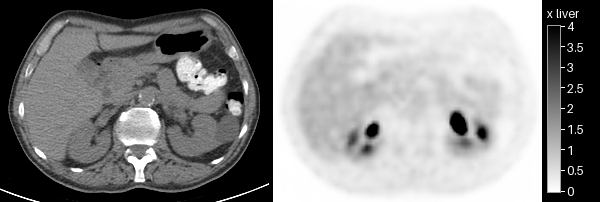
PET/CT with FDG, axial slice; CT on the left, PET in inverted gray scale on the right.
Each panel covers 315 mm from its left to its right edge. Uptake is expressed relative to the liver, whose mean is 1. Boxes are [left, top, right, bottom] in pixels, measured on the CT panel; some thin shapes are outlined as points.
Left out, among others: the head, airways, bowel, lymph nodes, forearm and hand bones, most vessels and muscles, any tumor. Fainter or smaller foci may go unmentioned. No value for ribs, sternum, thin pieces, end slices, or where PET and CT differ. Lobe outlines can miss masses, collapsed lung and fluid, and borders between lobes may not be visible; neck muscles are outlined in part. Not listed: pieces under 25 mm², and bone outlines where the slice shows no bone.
The slice passes through the abdomen.
On this slice:
Gallbladder: [77, 59, 95, 79]; mean uptake 0.6 times the liver's
Left kidney: [168, 115, 220, 155]; mean uptake 2.0 times the liver's
Right kidney: [69, 121, 110, 161]; mean uptake 1.9 times the liver's
Liver: [25, 28, 152, 160]; mean uptake on this slice 1.0 times the whole liver's mean
Pancreas: [106, 66, 150, 92]; mean uptake 0.8 times the liver's
Stomach: [104, 28, 210, 71]; mean uptake 0.4 times the liver's
Aorta: [138, 87, 156, 105]; mean uptake 0.9 times the liver's
Inferior vena cava: [111, 92, 129, 104]
Left deep back muscles: [146, 159, 203, 183]; mean uptake 0.4 times the liver's
Right deep back muscles: [83, 163, 132, 183]; mean uptake 0.4 times the liver's
Left psoas: [160, 135, 164, 146]
Right psoas: [114, 140, 119, 150]
Vertebrae (parts of two levels): [118, 109, 159, 145] and [147, 148, 156, 159] and [128, 155, 151, 181]
Right ribs: [26, 65, 32, 76] and [19, 103, 22, 116] and [35, 148, 44, 158] and [71, 169, 81, 171]
Left ribs: [243, 81, 248, 92] and [240, 125, 246, 136] and [212, 158, 222, 163]
On PET there is increased uptake at [176, 111, 197, 147] and [203, 124, 215, 141], in or next to the left kidney (highest among them: peak above 4 times the liver's mean, the top of the scale). On PET there is increased uptake at [74, 130, 84, 147], [87, 143, 99, 154] and [91, 122, 105, 139], in or next to the right kidney (highest among them: peak above 4 times the liver's mean, the top of the scale).